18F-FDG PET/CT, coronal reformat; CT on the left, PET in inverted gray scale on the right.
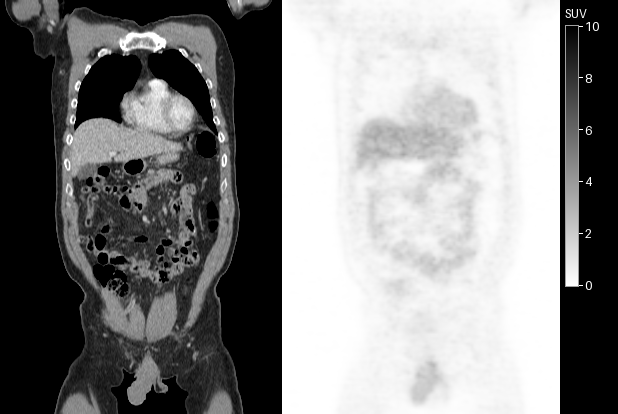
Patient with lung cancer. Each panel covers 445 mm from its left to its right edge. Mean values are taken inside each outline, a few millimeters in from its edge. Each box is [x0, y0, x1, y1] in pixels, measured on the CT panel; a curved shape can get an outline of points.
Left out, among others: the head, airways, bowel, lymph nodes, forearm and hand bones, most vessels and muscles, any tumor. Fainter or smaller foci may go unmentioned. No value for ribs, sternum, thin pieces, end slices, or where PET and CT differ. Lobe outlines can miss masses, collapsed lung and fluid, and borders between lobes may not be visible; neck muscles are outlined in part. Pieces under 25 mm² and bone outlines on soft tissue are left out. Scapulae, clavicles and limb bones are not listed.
The plane lies in the front part of the trunk.
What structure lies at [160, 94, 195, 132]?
Myocardium, SUVmean 1.8, below the liver.
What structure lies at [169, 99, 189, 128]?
Left ventricle, SUVmean 1.9, below the liver.
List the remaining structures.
Right upper lobe: [80, 56, 139, 89]; SUVmean 0.4, well below the liver
Gallbladder: [77, 165, 96, 179]; SUVmean 1.1, below the liver
Left upper lobe: outline 169,51 179,52 198,71 206,86 215,130 211,130 207,125 188,96 177,91 168,81 153,74 148,65 150,56; SUVmean 0.3, well below the liver
Liver: [70, 118, 180, 175]; SUVmean 2.6
Sternum: [123, 32, 160, 51]
Stomach: [122, 159, 146, 175] and [154, 152, 179, 166]; SUVmean 0.9, well below the liver
Right ventricle: [127, 81, 170, 134]; SUVmean 1.8, below the liver
Right middle lobe: [75, 88, 126, 125]; SUVmean 0.4, well below the liver
Right atrium: [120, 94, 132, 117]; SUVmean 1.1, below the liver
Left ribs: [178, 49, 186, 57] and [195, 64, 200, 72] and [205, 81, 210, 87] and [210, 99, 215, 108] and [213, 116, 218, 125] and [218, 133, 223, 141] and [222, 155, 224, 166] and [221, 180, 226, 190]
Pancreas: [148, 170, 151, 173]
Right ribs: [98, 49, 108, 55] and [85, 66, 89, 74] and [75, 82, 80, 89] and [71, 99, 76, 108] and [70, 116, 74, 123] and [67, 135, 71, 143] and [64, 159, 69, 169] and [66, 184, 71, 192]
Portal and splenic vein: [108, 152, 114, 156]